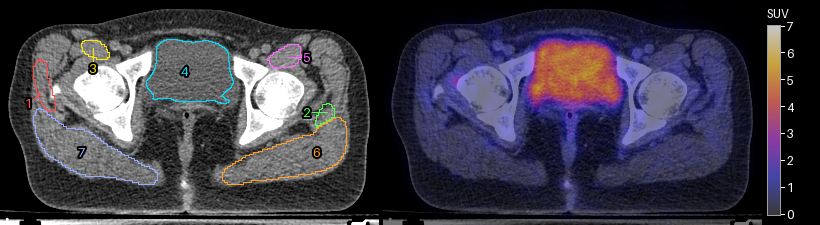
[18F]FDG PET/CT, axial slice; left: CT; right: fused PET/CT.
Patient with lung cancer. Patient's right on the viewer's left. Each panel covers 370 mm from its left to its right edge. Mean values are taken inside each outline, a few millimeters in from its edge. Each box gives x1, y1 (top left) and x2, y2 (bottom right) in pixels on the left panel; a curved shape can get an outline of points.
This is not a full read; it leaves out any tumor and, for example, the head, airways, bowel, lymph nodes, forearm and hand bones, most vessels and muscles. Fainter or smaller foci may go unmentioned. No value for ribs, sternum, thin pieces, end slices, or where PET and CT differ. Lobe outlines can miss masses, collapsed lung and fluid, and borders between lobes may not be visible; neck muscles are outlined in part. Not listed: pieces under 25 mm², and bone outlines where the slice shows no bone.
Pelvic level.
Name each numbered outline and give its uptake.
1: right gluteus medius, SUVmean about 0.8
2: left gluteus medius
3: right iliopsoas, SUVmean about 0.6
4: urinary bladder, peak SUV 5.6 in this picture
5: left iliopsoas, SUVmean about 0.7
6: left gluteus maximus, SUVmean about 0.5
7: right gluteus maximus, SUVmean about 0.5
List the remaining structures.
Left femoral artery: x1=261 y1=43 x2=271 y2=53
Right femoral artery: x1=110 y1=40 x2=120 y2=50
Left external iliac or femoral vein: x1=249 y1=48 x2=260 y2=57
Right femoral vein: x1=119 y1=44 x2=131 y2=54
Left hip bone around the acetabulum: x1=233 y1=57 x2=281 y2=143; SUVmean about 1.0
Right acetabulum, superior pubic ramus and ischium: outline 149,51 152,52 151,68 135,81 129,120 132,136 129,140 122,140 95,115 102,109 114,108 129,94 129,83 123,74 119,76 116,64; SUVmean about 0.9
Coccyx or lowest sacrum: x1=182 y1=181 x2=188 y2=187
Left femur: x1=256 y1=71 x2=304 y2=118; SUVmean about 0.5
Right femur: x1=71 y1=66 x2=124 y2=111 and x1=51 y1=84 x2=61 y2=98; SUVmean about 0.6